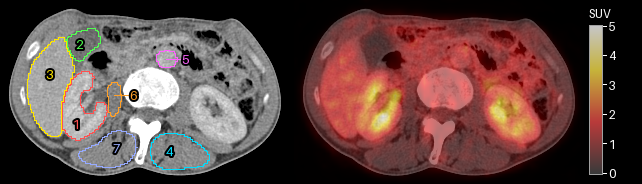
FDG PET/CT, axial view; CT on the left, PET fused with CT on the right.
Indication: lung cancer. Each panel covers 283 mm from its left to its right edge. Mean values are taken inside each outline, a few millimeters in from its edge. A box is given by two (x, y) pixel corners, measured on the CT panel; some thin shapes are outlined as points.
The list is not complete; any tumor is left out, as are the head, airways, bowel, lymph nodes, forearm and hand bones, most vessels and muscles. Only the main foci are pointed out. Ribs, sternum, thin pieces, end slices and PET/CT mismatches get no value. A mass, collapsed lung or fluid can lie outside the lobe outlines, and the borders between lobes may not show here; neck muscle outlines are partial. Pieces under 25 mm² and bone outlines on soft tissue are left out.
The slice passes through the abdomen.
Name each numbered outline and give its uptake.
1: right kidney, SUVmean about 2.8
2: gallbladder, SUVmean about 0.5
3: liver, SUVmean about 1.8
4: left deep back muscles, SUVmean about 0.6
5: aorta, SUVmean about 1.5
6: right psoas, SUVmean about 0.9
7: right deep back muscles, SUVmean about 0.6
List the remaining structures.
Left kidney: (190, 85)-(246, 143); SUVmean about 2.5
Left psoas: (175, 84)-(189, 124); SUVmean about 0.8
Vertebra: (124, 68)-(178, 109) and (131, 119)-(160, 163); SUVmean about 1.4
Right ribs: (27, 44)-(37, 58) and (21, 87)-(24, 103)
On PET there is increased uptake at (82, 113)-(93, 125), in or next to the right kidney (peak over SUV 5, where the scale ends).